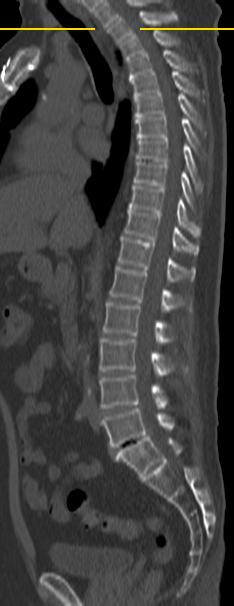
Sagittal CT along the spine; the yellow line, broken over the vertebra, marks the level of the next picture.
The line runs through the body of T2.
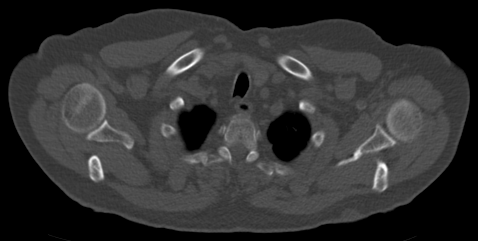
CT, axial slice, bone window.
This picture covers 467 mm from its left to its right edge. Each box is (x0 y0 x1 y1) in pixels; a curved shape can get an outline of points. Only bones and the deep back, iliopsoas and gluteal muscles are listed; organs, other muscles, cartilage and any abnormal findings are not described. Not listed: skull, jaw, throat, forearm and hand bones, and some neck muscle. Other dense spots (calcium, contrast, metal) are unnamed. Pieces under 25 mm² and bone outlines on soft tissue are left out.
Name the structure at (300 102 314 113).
Left 1st rib.
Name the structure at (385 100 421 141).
Left humerus.
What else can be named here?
Right scapula: (84 118 132 148) and (88 154 104 181)
Left 3rd rib: (271 163 288 174)
Left deep back muscles: (240 166 268 193)
Part of T3: (203 146 230 165) and (257 162 273 173) and (246 151 257 161)
Left 2nd rib: (311 131 324 145)
Right 3rd rib: (184 152 207 162)
Right 1st rib: (171 97 183 110)
T2 vertebra: (224 119 256 147)
Left scapula: outline 381,122 399,143 383,148 378,154 388,170 387,185 379,192 372,189 374,163 369,156 338,164 350,158
Right 2nd rib: (161 123 176 136)
Right deep back muscles: (198 163 230 190)
Right clavicle: (167 48 205 75)
Right humerus: (62 83 105 133)
Left clavicle: (276 54 311 79)